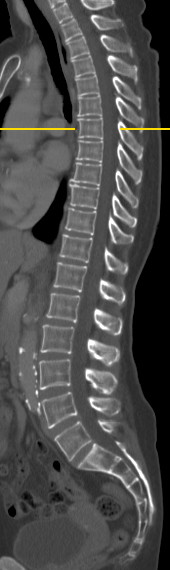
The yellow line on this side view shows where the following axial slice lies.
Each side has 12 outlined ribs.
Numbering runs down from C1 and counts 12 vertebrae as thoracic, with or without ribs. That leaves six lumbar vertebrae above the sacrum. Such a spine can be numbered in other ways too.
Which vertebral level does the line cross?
The slice is at T7.
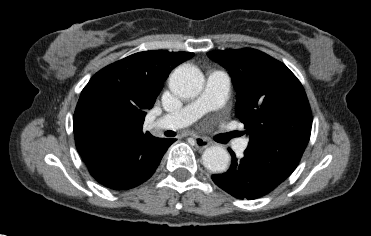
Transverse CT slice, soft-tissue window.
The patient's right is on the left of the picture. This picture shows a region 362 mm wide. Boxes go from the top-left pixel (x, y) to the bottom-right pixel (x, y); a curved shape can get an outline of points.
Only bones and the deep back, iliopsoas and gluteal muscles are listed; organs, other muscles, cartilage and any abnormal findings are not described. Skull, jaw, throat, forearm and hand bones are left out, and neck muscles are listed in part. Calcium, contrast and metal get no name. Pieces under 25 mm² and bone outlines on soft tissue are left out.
T7 vertebra at (166, 144) to (196, 172) and (160, 178) to (210, 192). The left 4th rib is at (283, 59) to (302, 81). The left 5th rib is at (311, 116) to (318, 143). Left 6th rib at (291, 162) to (304, 183). Left 7th rib: (235, 198) to (270, 209). Right 3rd rib: (135, 45) to (144, 50). Right 4th rib: (75, 74) to (90, 90). The right 5th rib is at (66, 113) to (71, 132). The right 6th rib is at (71, 147) to (79, 166). Right 7th rib at (88, 181) to (116, 200). The sternum is at (185, 39) to (211, 51). The left scapula is at (290, 155) to (331, 194). Right scapula: (45, 154) to (91, 194). Left deep back muscles at (185, 191) to (219, 209). Right deep back muscles at (143, 188) to (176, 207).